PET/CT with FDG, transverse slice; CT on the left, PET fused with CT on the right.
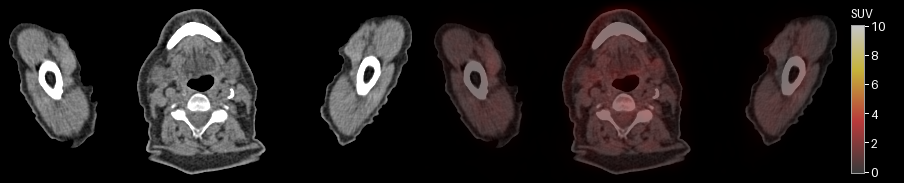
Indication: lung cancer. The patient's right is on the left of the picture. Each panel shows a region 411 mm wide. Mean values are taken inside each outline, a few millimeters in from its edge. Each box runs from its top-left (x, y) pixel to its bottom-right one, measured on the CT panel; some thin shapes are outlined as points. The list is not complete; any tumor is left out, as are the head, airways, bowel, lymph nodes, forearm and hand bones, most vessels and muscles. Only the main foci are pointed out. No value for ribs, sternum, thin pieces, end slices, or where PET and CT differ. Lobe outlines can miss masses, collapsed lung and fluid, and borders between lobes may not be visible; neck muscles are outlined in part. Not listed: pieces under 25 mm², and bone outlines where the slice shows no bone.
Level of the middle cervical spine.
Left humerus (356, 56) to (379, 96): SUVmean 0.5. The right humerus is at (39, 61) to (62, 100), SUVmean 0.3. The cervical vertebra is at (188, 94) to (209, 110) and outline (174, 111) (183, 111) (187, 121) (196, 128) (203, 128) (213, 117) (213, 113) (226, 113) (226, 118) (208, 124) (201, 135) (196, 137) (186, 121) (173, 117) (171, 113), SUVmean 1.4.